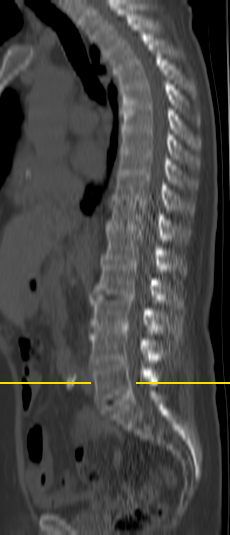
The yellow line on this side view shows where the following axial slice lies.
Level: L5.
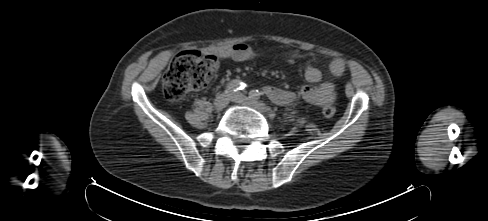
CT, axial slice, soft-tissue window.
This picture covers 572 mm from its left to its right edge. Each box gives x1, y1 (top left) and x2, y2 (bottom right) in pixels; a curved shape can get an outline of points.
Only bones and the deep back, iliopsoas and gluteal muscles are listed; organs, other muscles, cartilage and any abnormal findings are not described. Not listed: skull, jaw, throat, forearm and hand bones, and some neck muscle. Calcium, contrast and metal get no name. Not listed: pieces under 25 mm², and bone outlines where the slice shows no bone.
On this slice:
L5 vertebra: x1=217 y1=107 x2=267 y2=137 and outline 229,143 237,155 251,148 259,156 258,159 240,160 234,178 232,178 232,173 236,161 231,156 220,153 222,147
Left ilium: outline 359,91 368,98 366,108 356,120 337,136 310,152 296,167 289,180 273,186 273,169 284,156 304,143 335,134 346,121 352,99
Right ilium: outline 134,83 140,85 147,101 156,111 192,140 203,160 198,175 186,166 180,150 167,132 133,99
Sacrum: x1=266 y1=141 x2=282 y2=155 and x1=197 y1=134 x2=211 y2=146
Left deep back muscles: x1=241 y1=164 x2=269 y2=191
Right deep back muscles: x1=204 y1=153 x2=231 y2=186
Left gluteus medius: outline 362,115 366,119 364,131 353,146 305,171 299,171 307,158 341,136
Right gluteus medius: outline 136,106 171,139 178,157 171,154 141,124 134,111
Left psoas: x1=282 y1=117 x2=305 y2=131
Left iliacus: x1=332 y1=109 x2=347 y2=130
Right psoas: x1=186 y1=100 x2=211 y2=126
Right iliacus: x1=165 y1=114 x2=173 y2=120